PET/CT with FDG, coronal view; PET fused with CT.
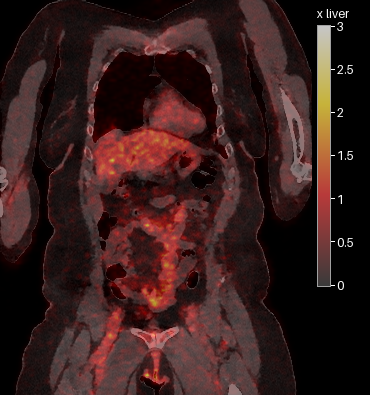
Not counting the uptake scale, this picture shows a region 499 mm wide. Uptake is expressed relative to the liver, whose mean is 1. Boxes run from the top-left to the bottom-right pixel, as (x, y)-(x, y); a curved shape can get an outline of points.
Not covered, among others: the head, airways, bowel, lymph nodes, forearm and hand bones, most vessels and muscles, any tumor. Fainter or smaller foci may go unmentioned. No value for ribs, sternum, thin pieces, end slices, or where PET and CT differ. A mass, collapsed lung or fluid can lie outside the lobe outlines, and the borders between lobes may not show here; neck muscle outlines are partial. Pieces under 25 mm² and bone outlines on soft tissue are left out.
The plane lies in the front part of the trunk.
[{"structure": "urinary bladder", "location": "(149, 321)-(156, 329)"}, {"structure": "gallbladder", "location": "(100, 171)-(120, 193)", "uptake": "mean uptake 0.5 times the liver's"}, {"structure": "liver", "location": "(93, 127)-(193, 185) and (91, 194)-(102, 220)", "uptake": "mean uptake on this slice 1.0 times the whole liver's mean"}, {"structure": "right middle lobe", "location": "(93, 89)-(146, 138)", "uptake": "mean uptake 0.1 times the liver's"}, {"structure": "left upper lobe", "location": "(155, 50)-(217, 131) and (220, 145)-(226, 155)", "uptake": "mean uptake 0.2 times the liver's"}, {"structure": "right upper lobe", "location": "(96, 51)-(158, 91)", "uptake": "mean uptake 0.1 times the liver's"}, {"structure": "stomach", "location": "(175, 147)-(200, 175) and (136, 167)-(170, 181)", "uptake": "mean uptake 0.6 times the liver's"}, {"structure": "myocardium", "location": "(190, 112)-(204, 131)"}, {"structure": "right ventricle", "location": "(150, 91)-(193, 135)", "uptake": "mean uptake 0.7 times the liver's"}, {"structure": "left external iliac or femoral artery", "location": "(188, 310)-(198, 323)"}, {"structure": "right external iliac or femoral artery", "location": "(108, 312)-(117, 329)"}, {"structure": "left femoral vein", "location": "(186, 317)-(196, 336)"}, {"structure": "right femoral vein", "location": "(110, 320)-(120, 338)"}, {"structure": "left iliopsoas", "location": "(197, 289)-(219, 339)", "uptake": "mean uptake 0.2 times the liver's"}, {"structure": "right iliopsoas", "location": "(89, 304)-(109, 340)", "uptake": "mean uptake 0.2 times the liver's"}, {"structure": "left pubic bone", "location": "(156, 326)-(179, 348)", "uptake": "mean uptake 0.7 times the liver's"}, {"structure": "left ilium", "location": "(221, 275)-(224, 281)"}, {"structure": "right pubic bone", "location": "(130, 329)-(154, 346)", "uptake": "mean uptake 0.8 times the liver's"}, {"structure": "left femur", "location": "(229, 381)-(242, 394)"}, {"structure": "left humerus", "location": "outline (275, 71) (281, 77) (282, 84) (296, 107) (301, 122) (303, 140) (300, 160) (305, 167) (304, 174) (301, 175) (297, 175) (292, 171) (294, 142) (292, 141) (281, 92) (278, 89)", "uptake": "mean uptake 0.2 times the liver's"}, {"structure": "right humerus", "location": "(0, 165)-(5, 178)"}, {"structure": "sternum", "location": "(144, 35)-(166, 54)"}, {"structure": "right ribs", "location": "(116, 49)-(121, 53) and (103, 62)-(109, 70) and (93, 81)-(97, 90) and (88, 104)-(93, 113) and (87, 125)-(93, 135) and (84, 147)-(92, 159)"}, {"structure": "left ribs", "location": "(189, 50)-(193, 53) and (205, 65)-(210, 73) and (212, 84)-(217, 93) and (216, 106)-(220, 115) and (216, 125)-(223, 136) and (225, 144)-(231, 155)"}]